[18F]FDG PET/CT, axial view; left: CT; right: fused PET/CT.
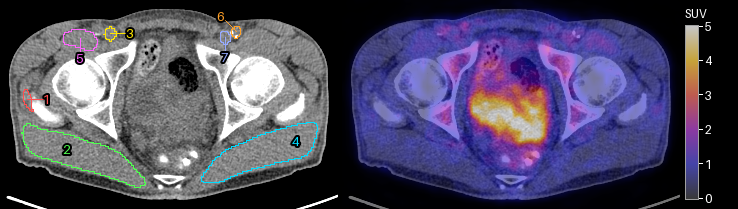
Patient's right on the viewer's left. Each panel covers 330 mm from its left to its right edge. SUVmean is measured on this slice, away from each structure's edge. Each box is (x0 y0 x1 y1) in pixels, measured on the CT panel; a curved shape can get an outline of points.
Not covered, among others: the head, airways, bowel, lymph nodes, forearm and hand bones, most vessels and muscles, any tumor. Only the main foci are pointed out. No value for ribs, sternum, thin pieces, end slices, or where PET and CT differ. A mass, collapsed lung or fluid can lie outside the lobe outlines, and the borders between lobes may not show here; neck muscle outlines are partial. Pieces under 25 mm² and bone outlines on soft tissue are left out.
The slice passes through the pelvis.
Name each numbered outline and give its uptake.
1: right gluteus medius
2: right gluteus maximus, SUVmean 0.7
3: right femoral vein
4: left gluteus maximus, SUVmean 0.7
5: right iliopsoas, SUVmean 1.1
6: left femoral artery
7: left femoral vein
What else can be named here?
Urinary bladder: (130 70 196 131) and (165 42 181 55); peak above SUV 5, the top of the scale
Right femoral artery: (92 25 104 34)
Left iliopsoas: (235 28 274 53); SUVmean 1.3
Left hip bone around the acetabulum: outline 198,42 240,56 240,61 228,76 229,92 261,108 257,118 241,124 221,139 219,136 225,120 224,96 218,76 199,60 195,47; SUVmean 1.6
Right hip bone around the acetabulum: outline 130,42 135,42 134,57 118,74 112,94 113,138 91,121 81,118 76,110 94,102 109,86 106,73 96,64 96,56 126,47; SUVmean 1.6
Sacrum: (155 176 183 184)
Left femur: (231 56 284 106) and (276 93 305 121); SUVmean 0.7
Right femur: (52 58 104 108) and (31 97 60 122); SUVmean 0.7
On PET there is increased uptake at (130 100 201 141), in or next to the urinary bladder (peak above SUV 5, the top of the scale).